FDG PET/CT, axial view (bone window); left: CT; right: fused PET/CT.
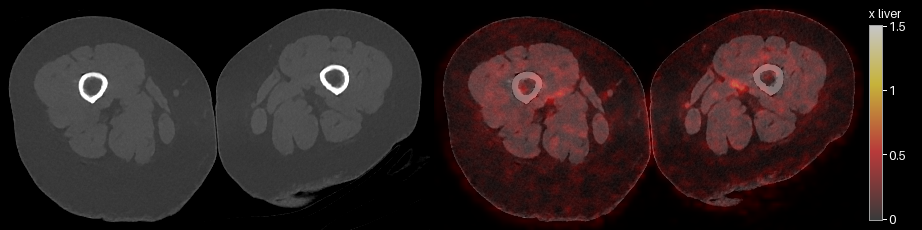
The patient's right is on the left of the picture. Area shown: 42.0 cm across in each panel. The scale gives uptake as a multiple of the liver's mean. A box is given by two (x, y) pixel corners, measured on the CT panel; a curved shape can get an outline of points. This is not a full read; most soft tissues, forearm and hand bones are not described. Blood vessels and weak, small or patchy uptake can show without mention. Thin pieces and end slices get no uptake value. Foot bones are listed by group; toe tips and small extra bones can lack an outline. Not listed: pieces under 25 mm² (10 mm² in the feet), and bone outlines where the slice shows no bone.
Thigh level.
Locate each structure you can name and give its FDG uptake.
Left femur (319, 64)-(349, 94): about 0.2 x liver. The right femur is at (78, 70)-(108, 103), about 0.2 x liver.